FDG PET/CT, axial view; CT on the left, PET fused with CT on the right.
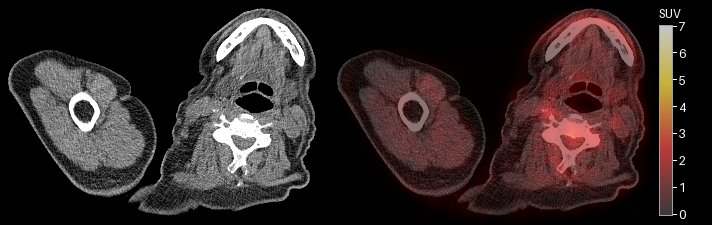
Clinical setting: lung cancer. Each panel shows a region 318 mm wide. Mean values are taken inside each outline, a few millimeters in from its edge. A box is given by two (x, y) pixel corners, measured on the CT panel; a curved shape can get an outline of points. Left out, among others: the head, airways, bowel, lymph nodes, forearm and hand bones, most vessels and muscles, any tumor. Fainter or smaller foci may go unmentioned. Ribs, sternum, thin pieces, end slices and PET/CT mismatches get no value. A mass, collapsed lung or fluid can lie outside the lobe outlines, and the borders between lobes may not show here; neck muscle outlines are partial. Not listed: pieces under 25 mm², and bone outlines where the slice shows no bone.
Level of the middle cervical spine.
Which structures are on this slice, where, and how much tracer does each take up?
| Structure | Location | Uptake |
|---|---|---|
| right humerus | (69, 92)-(99, 132) | SUVmean 0.5 |
| cervical vertebrae (parts of two levels) | (241, 113)-(252, 118) and outline (221, 115) (230, 123) (237, 118) (244, 124) (255, 121) (259, 126) (269, 124) (260, 129) (261, 133) (268, 133) (271, 139) (268, 145) (252, 149) (245, 156) (245, 165) (239, 165) (232, 172) (227, 169) (235, 158) (232, 147) (213, 137) (213, 132) (219, 128) (215, 124) (223, 122) | SUVmean 2.1 |